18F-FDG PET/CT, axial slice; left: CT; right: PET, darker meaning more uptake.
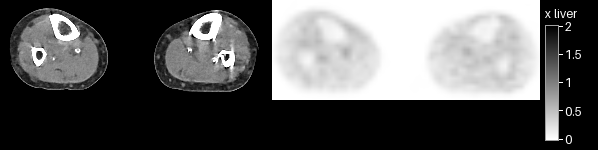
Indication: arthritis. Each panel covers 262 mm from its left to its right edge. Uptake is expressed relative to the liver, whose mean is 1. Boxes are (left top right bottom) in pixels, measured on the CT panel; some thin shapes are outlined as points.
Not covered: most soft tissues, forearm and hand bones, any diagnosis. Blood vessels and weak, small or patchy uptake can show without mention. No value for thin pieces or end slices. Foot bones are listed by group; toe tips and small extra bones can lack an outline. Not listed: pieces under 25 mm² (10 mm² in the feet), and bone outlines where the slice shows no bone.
Lower legs.
Left fibula: (217 49 234 67). Right fibula at (31 46 45 65). Left tibia, (191 13 222 39), mean uptake 0.2 times the liver's. The right tibia is at (49 13 78 41), mean uptake 0.2 times the liver's.